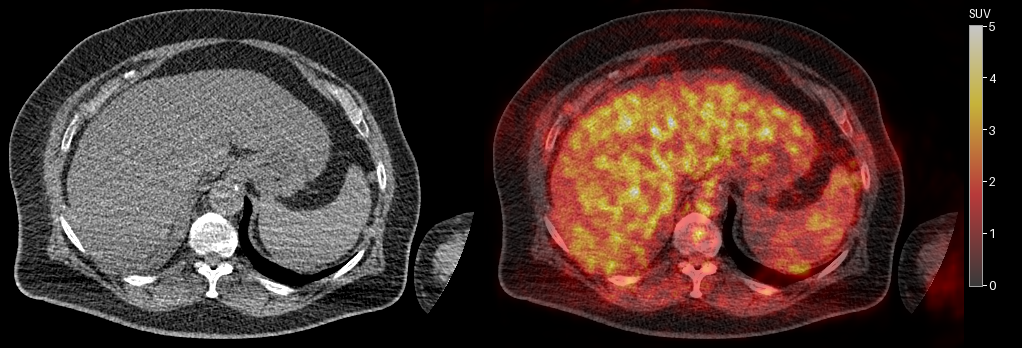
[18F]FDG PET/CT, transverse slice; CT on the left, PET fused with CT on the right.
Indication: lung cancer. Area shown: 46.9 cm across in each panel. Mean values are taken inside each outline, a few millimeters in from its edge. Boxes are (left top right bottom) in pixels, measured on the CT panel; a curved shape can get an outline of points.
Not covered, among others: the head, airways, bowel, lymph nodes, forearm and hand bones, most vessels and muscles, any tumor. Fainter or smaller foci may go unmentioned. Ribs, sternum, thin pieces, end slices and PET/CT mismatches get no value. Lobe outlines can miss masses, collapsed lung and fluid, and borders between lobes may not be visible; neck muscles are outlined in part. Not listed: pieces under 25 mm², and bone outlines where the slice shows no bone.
Level of the lung bases and upper abdomen.
| Structure | Location | Uptake |
|---|---|---|
| liver | (66 70 321 266) | SUVmean about 2.6 |
| left lower lobe | outline 245,198 251,207 247,238 251,248 262,258 303,276 336,267 335,271 305,283 285,283 260,272 240,241 | - |
| spleen | (259 165 370 271) | SUVmean about 1.7 |
| stomach | (231 124 328 197) | SUVmean about 1.8; within 1 cm of its outline or inside it: peak SUV 4.7 in this picture |
| aorta | (208 182 244 215) | SUVmean about 2.1 |
| left deep back muscles | (219 276 278 312) | SUVmean about 1.2 |
| right deep back muscles | (132 273 205 306) | SUVmean about 1.5 |
| vertebrae (parts of two levels) | (191 213 222 232) and (196 233 236 257) and outline 203,265 207,265 211,270 230,267 230,272 219,275 216,279 216,295 213,297 208,295 211,286 208,276 199,271 | - |
| right ribs | (62 122 73 151) and (62 221 84 252) and (126 276 155 284) | - |
| left ribs | (353 112 368 137) and (377 164 385 189) and (334 252 362 278) and (259 278 291 294) | - |